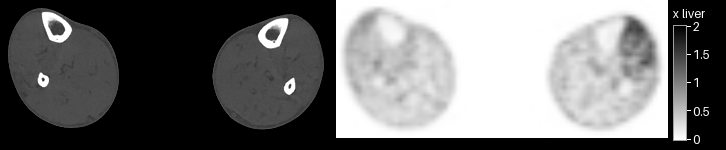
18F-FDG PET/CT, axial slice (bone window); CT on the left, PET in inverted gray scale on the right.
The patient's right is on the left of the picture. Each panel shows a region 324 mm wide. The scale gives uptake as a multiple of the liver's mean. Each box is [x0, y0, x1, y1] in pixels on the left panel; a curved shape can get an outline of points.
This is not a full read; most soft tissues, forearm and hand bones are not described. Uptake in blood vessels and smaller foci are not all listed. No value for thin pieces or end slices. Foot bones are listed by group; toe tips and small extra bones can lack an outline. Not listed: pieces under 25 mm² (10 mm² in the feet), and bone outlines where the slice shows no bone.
The slice passes through the lower legs.
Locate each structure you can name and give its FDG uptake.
Structures:
- Left fibula: [283, 77, 296, 95]
- Right fibula: [37, 73, 48, 87]
- Left tibia: [258, 17, 288, 49]; mean uptake 0.1 times the liver's
- Right tibia: [42, 11, 71, 43]; mean uptake 0.1 times the liver's
A focus of increased uptake lies in the left lower leg, next to the left tibia, at [284, 17, 319, 72]; peak uptake 1.5 times the liver's mean. Focal uptake in the left lower leg, next to the left fibula, at [287, 64, 296, 75]: peak uptake 1.0 times the liver's mean. A blood vessel, other physiologic uptake, inflammation or a lesion can look like this.